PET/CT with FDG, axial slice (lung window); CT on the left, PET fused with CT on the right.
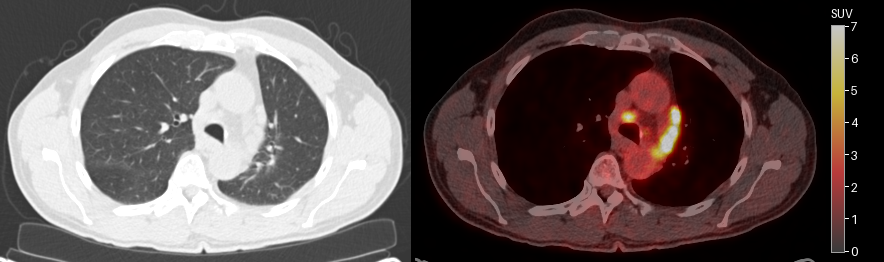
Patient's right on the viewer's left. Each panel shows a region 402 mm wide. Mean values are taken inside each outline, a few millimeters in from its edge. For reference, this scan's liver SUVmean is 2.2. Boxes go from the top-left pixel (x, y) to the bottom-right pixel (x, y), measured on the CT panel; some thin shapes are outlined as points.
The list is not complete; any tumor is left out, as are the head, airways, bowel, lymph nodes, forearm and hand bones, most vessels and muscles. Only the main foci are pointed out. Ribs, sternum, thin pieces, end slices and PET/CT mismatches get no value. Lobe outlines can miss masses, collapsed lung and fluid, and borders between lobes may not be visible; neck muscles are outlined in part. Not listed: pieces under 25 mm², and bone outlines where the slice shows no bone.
Chest.
| Structure | Location | Uptake |
|---|---|---|
| left lower lobe | (218, 178) to (260, 205) | - |
| right lower lobe | (85, 158) to (178, 203) | SUVmean 0.4, well below the liver |
| left upper lobe | (237, 55) to (328, 205) | SUVmean 0.4, well below the liver |
| right upper lobe | (81, 46) to (234, 172) | SUVmean 0.4, well below the liver |
| aorta | (216, 72) to (254, 112) and (210, 147) to (241, 178) | SUVmean 1.9, similar to the liver |
| left deep back muscles | (195, 207) to (234, 232) | SUVmean 0.7 |
| right deep back muscles | (156, 207) to (186, 234) | SUVmean 0.8 |
| left scapula | outline (357, 160) (363, 160) (364, 167) (350, 170) (340, 183) (335, 195) (316, 210) (311, 224) (304, 226) (303, 224) (311, 212) (334, 192) (348, 165) | - |
| right scapula | outline (44, 149) (57, 153) (64, 183) (81, 204) (90, 223) (84, 220) (81, 209) (65, 190) (57, 163) (43, 157) | - |
| sternum | (194, 32) to (235, 52) | - |
| vertebrae (parts of two levels) | (173, 155) to (207, 186) and (154, 191) to (185, 216) and (193, 192) to (205, 202) and (185, 197) to (207, 220) | SUVmean 1.6 |
| right ribs | (150, 35) to (168, 45) and (92, 58) to (112, 83) and (72, 110) to (80, 135) and (78, 162) to (91, 188) and outline (171, 180) (175, 186) (174, 193) (153, 210) (137, 214) (118, 214) (115, 211) (119, 207) (138, 206) (159, 198) (168, 189) | - |
| left ribs | (259, 39) to (295, 69) and (327, 101) to (335, 137) and (315, 159) to (331, 185) and (207, 183) to (238, 214) and (262, 199) to (297, 215) | - |
There is a focus of increased uptake in the chest, left of the midline, next to the left upper lobe and the aorta (peak above SUV 7, the top of the scale), at (237, 106) to (266, 160). Focal uptake in the chest, left of the midline, at (206, 110) to (221, 123): peak above SUV 7, the top of the scale.